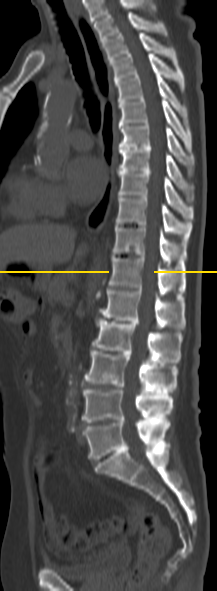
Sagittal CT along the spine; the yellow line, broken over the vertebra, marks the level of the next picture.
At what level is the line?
The slice is at T12.
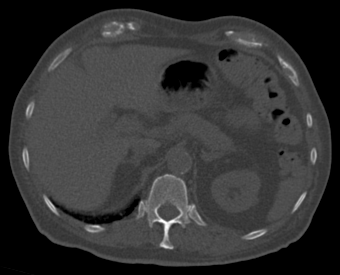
Transverse CT slice, bone window.
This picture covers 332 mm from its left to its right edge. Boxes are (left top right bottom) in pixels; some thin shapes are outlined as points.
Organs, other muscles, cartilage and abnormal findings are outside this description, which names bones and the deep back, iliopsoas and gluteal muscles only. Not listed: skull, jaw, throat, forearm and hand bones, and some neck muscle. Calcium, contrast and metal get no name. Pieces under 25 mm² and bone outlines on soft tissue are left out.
T12 vertebra at (146 174 189 249). The left 7th rib is at (282 62 297 84). Left 8th rib: (306 113 311 126). Left 9th rib: (310 147 316 162). Left 10th rib at (292 191 306 212). Left 11th rib at (243 228 266 238). The left 12th rib is at (189 206 205 226). The right 7th rib is at (49 48 70 70). Right 8th rib at (26 100 34 116). The right 9th rib is at (23 147 28 169). Right 10th rib at (43 194 59 215). The right 11th rib is at (84 225 103 232). The right 12th rib is at (138 201 145 216). The left deep back muscles are at (172 227 236 252). Right deep back muscles: (106 222 160 244).